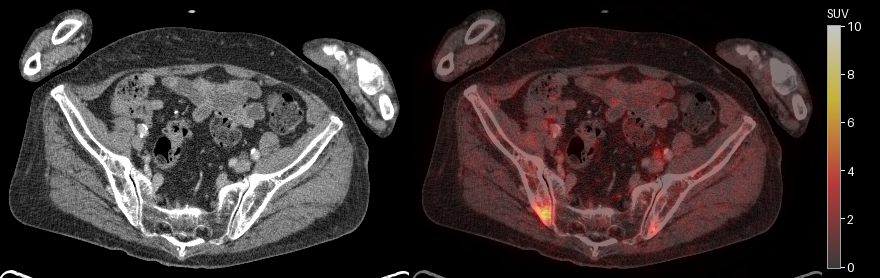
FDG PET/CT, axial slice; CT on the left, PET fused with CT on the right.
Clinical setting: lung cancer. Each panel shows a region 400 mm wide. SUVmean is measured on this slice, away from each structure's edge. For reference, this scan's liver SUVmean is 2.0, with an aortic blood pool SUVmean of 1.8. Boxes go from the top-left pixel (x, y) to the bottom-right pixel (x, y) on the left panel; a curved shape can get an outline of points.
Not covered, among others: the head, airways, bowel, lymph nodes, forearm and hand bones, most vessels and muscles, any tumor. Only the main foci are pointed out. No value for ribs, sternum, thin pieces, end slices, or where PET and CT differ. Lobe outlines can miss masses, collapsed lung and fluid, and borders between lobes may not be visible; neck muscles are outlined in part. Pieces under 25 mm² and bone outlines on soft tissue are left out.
Pelvis.
Left iliac artery: (250, 148) to (259, 159). The right iliac artery is at (138, 124) to (146, 136). Left iliac vein: (235, 159) to (251, 172). The right iliac vein is at (132, 136) to (143, 150). Left deep back muscles: (196, 245) to (211, 252). The right deep back muscles are at (150, 236) to (175, 252). Left gluteus maximus (235, 207) to (323, 250): SUVmean 1.0. Right gluteus maximus outline (52, 173) (62, 174) (100, 200) (113, 214) (125, 219) (139, 233) (140, 240) (116, 235) (59, 206) (50, 195) (49, 176): SUVmean 0.9. Left gluteus medius outline (344, 147) (349, 150) (349, 169) (345, 187) (337, 198) (304, 201) (267, 210) (284, 194) (317, 176): SUVmean 1.1. Right gluteus medius outline (46, 117) (54, 122) (72, 152) (109, 188) (109, 195) (95, 192) (50, 163) (43, 126): SUVmean 1.0. Left gluteus minimus outline (337, 134) (342, 137) (339, 150) (316, 173) (296, 186) (281, 190) (286, 182) (305, 171): SUVmean 1.2. The right gluteus minimus is at outline (52, 107) (62, 114) (78, 141) (94, 157) (98, 167) (90, 163) (70, 143) (50, 113). Left iliopsoas (256, 122) to (325, 173): SUVmean 1.1. Right iliopsoas (76, 104) to (134, 153): SUVmean 1.4. Left ilium, outline (332, 116) (342, 122) (342, 127) (329, 139) (317, 158) (305, 170) (281, 184) (251, 226) (242, 235) (232, 238) (233, 220) (250, 177) (275, 173) (291, 164) (326, 129), SUVmean 1.4. Right ilium, outline (59, 85) (63, 85) (66, 98) (89, 132) (112, 153) (128, 159) (129, 178) (137, 197) (137, 212) (132, 219) (119, 209) (106, 170) (79, 141) (53, 98) (52, 90), SUVmean 1.5 away from the focus. The sacrum is at outline (132, 170) (149, 179) (152, 201) (156, 207) (167, 210) (188, 205) (199, 208) (201, 213) (212, 214) (218, 210) (221, 188) (238, 182) (246, 186) (222, 241) (210, 243) (209, 228) (198, 226) (194, 233) (202, 243) (186, 246) (185, 253) (180, 255) (180, 247) (161, 235) (172, 230) (168, 223) (156, 221) (155, 235) (146, 235) (141, 229) (140, 197), SUVmean 1.0.
Focal uptake at the edge of the right ilium, at (122, 205) to (138, 221): peak SUV 6.9 in this picture.